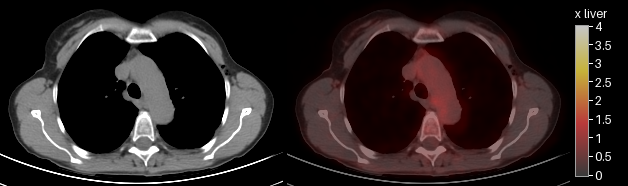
18F-FDG PET/CT, axial slice; left: CT; right: fused PET/CT.
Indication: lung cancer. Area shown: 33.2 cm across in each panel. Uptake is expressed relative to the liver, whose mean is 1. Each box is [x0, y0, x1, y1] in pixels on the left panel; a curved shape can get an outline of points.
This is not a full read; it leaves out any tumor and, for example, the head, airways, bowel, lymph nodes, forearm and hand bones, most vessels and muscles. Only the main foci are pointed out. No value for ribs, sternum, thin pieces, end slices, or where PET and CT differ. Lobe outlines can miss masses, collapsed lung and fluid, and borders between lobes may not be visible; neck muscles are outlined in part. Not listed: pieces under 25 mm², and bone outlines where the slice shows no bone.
Thoracic level.
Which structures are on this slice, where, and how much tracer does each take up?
[{"structure": "left lower lobe", "location": "[158, 125, 212, 147]", "uptake": "mean uptake 0.3 times the liver's"}, {"structure": "right lower lobe", "location": "[102, 136, 127, 151]"}, {"structure": "left upper lobe", "location": "[139, 33, 224, 131]", "uptake": "mean uptake 0.2 times the liver's"}, {"structure": "right upper lobe", "location": "[57, 33, 137, 151]", "uptake": "mean uptake 0.2 times the liver's"}, {"structure": "aorta", "location": "[133, 57, 173, 123]", "uptake": "mean uptake 0.7 times the liver's"}, {"structure": "left deep back muscles", "location": "[150, 153, 172, 167]", "uptake": "mean uptake 0.4 times the liver's"}, {"structure": "right deep back muscles", "location": "[116, 155, 141, 168]", "uptake": "mean uptake 0.3 times the liver's"}, {"structure": "left scapula", "location": "outline 245,108 249,108 250,111 242,117 239,129 228,141 216,149 211,158 204,159 217,146 229,138 238,128 241,112"}, {"structure": "right scapula", "location": "outline 34,110 40,112 43,128 51,140 67,150 73,157 79,159 81,161 80,163 71,161 69,154 65,150 56,146 47,138 43,132 40,120 32,114"}, {"structure": "sternum", "location": "[127, 29, 156, 43]"}, {"structure": "vertebra", "location": "[133, 114, 154, 140] and [129, 147, 158, 163]", "uptake": "mean uptake 0.7 times the liver's"}, {"structure": "right ribs", "location": "[78, 26, 101, 47] and [53, 87, 56, 102] and [58, 119, 64, 133] and [73, 146, 88, 157]"}, {"structure": "left ribs", "location": "[188, 34, 206, 52] and [225, 82, 229, 97] and [222, 109, 227, 123] and [201, 138, 215, 152]"}]